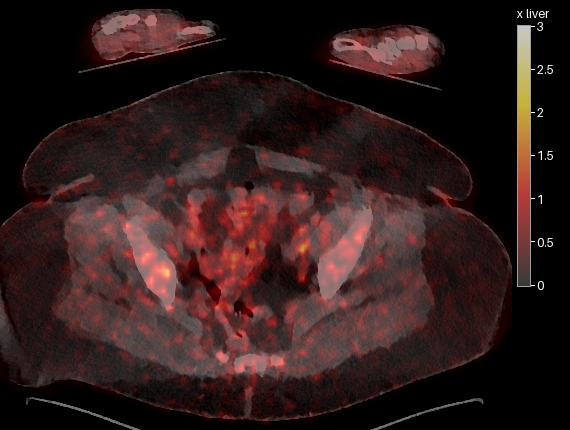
18F-FDG PET/CT, axial slice; fused image.
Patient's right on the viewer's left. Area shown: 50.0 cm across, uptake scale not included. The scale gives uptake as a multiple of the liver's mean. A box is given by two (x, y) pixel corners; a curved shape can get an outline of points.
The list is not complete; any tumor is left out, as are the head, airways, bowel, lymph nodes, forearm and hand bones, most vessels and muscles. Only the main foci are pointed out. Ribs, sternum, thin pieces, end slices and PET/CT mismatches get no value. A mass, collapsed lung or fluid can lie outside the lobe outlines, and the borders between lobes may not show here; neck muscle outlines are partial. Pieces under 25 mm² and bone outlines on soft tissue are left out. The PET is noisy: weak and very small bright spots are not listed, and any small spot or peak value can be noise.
Pelvis.
| Structure | Location | Uptake |
|---|---|---|
| left external iliac artery | (298, 224)-(310, 234) | - |
| right external iliac artery | (178, 223)-(187, 233) | - |
| left external iliac vein | (286, 234)-(305, 259) | mean uptake 0.8 times the liver's |
| right external iliac vein | (183, 229)-(197, 248) | - |
| left gluteus maximus | (288, 277)-(428, 374) | mean uptake 0.3 times the liver's |
| right gluteus maximus | outline (75, 272) (80, 274) (88, 290) (101, 300) (124, 311) (154, 318) (190, 335) (216, 361) (216, 371) (210, 374) (184, 373) (67, 324) (61, 316) (60, 297) | mean uptake 0.2 times the liver's |
| left gluteus medius | (348, 209)-(419, 303) | mean uptake 0.2 times the liver's |
| right gluteus medius | (67, 215)-(122, 297) | mean uptake 0.3 times the liver's |
| left gluteus minimus | (357, 211)-(393, 276) | mean uptake 0.3 times the liver's |
| right gluteus minimus | (104, 215)-(143, 288) | mean uptake 0.3 times the liver's |
| left iliopsoas | (306, 192)-(365, 257) | mean uptake 0.3 times the liver's |
| right iliopsoas | (127, 201)-(182, 256) | mean uptake 0.3 times the liver's |
| left ilium | (319, 208)-(372, 298) | mean uptake 0.6 times the liver's |
| right ilium | (127, 220)-(174, 308) | mean uptake 0.8 times the liver's |
| sacrum | (235, 354)-(281, 373) and (216, 352)-(228, 361) | mean uptake 0.6 times the liver's |